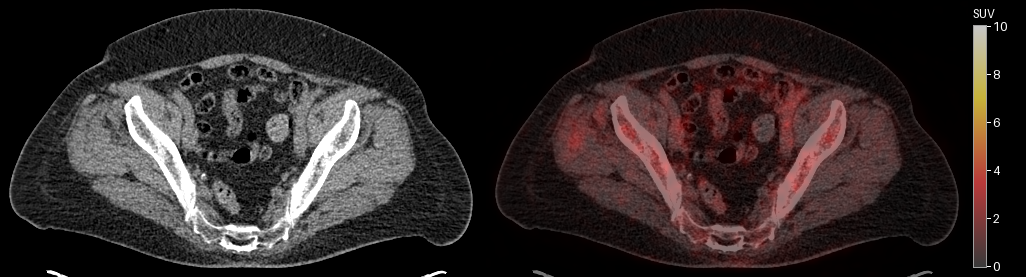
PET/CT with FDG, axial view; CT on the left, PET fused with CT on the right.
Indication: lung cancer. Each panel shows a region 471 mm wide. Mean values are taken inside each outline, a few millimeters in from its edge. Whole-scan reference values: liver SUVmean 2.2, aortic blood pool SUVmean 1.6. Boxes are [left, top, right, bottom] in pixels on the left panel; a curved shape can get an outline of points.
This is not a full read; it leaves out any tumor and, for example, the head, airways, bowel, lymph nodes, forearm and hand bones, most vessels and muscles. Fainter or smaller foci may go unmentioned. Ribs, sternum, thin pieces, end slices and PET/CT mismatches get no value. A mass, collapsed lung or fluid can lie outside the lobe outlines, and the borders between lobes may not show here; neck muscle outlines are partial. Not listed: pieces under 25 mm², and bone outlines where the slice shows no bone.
The slice passes through the pelvis.
Structures:
- Left iliac artery: [299, 95, 313, 117]
- Right external iliac artery: [172, 91, 193, 120]
- Left iliac vein: [294, 117, 307, 154]; SUVmean 1.7, below the liver
- Right iliac vein: [182, 120, 194, 148]
- Left gluteus maximus: outline 362,186 384,186 390,189 390,197 362,213 334,222 299,241 289,242 292,232 301,228 326,202; SUVmean 0.7
- Right gluteus maximus: outline 95,178 122,178 159,195 184,215 201,242 191,244 151,217 100,196 92,187; SUVmean 0.7
- Left gluteus medius: [328, 112, 410, 191]; SUVmean 0.8
- Right gluteus medius: [69, 109, 167, 190]; SUVmean 1.2
- Left gluteus minimus: outline 368,108 378,109 382,114 375,123 370,139 362,150 337,164 337,160 359,137 363,114; SUVmean 0.9
- Right gluteus minimus: outline 112,101 121,106 125,127 150,155 151,162 126,148 115,136 105,108; SUVmean 1.3
- Left iliopsoas: [305, 86, 367, 139]; SUVmean 0.9
- Right iliopsoas: [120, 85, 181, 139]; SUVmean 1.0
- Left ilium: outline 349,100 355,101 359,111 355,142 333,163 310,204 294,221 289,208 292,188 302,176 320,140 342,119; SUVmean 1.9
- Right ilium: outline 132,97 141,101 148,119 178,149 193,186 193,208 188,216 162,168 129,131 125,106; SUVmean 1.9
- Sacrum: [192, 208, 291, 250]; SUVmean 1.1